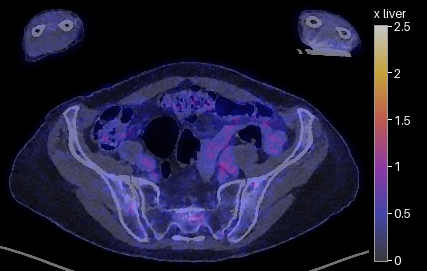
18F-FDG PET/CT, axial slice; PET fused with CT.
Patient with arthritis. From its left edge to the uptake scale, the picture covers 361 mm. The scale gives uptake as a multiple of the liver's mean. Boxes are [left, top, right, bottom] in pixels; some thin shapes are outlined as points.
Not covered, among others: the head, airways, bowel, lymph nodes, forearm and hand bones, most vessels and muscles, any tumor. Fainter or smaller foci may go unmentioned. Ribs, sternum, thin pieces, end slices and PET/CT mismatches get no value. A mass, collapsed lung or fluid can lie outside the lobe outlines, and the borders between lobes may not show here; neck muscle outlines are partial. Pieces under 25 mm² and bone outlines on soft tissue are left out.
Pelvic level.
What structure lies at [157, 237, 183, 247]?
Right deep back muscles.
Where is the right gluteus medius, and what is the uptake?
Outline 53,145 104,185 112,197 113,207 103,204 86,188 68,181 57,170 50,153; mean uptake 0.2 times the liver's.
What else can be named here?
Left deep back muscles: [204, 242, 216, 247]
Right iliac artery: [140, 153, 149, 159]
Sacrum: [132, 178, 242, 241]; mean uptake 0.4 times the liver's
Left gluteus medius: outline 319,139 323,139 326,152 309,178 262,209 260,206 274,180 306,157; mean uptake 0.2 times the liver's
Left iliac vein: [222, 159, 238, 173]
Left iliopsoas: [224, 137, 296, 173]; mean uptake 0.2 times the liver's
Left gluteus maximus: outline 291,194 293,201 286,212 261,235 250,238 262,216; mean uptake 0.2 times the liver's
Right iliopsoas: [82, 140, 143, 173]; mean uptake 0.2 times the liver's
Right iliac vein: [137, 159, 152, 170]
Right gluteus minimus: [60, 123, 76, 162]
Right ilium: outline 71,105 78,105 76,134 84,154 108,173 131,179 139,201 137,215 144,230 144,241 138,241 120,223 106,182 71,154 68,124 63,115; mean uptake 0.4 times the liver's
Left ilium: outline 300,107 313,115 313,143 299,160 284,167 271,179 260,201 256,221 247,235 239,241 229,240 229,234 238,221 244,181 267,175 298,146 301,127 297,110; mean uptake 0.4 times the liver's
Right gluteus maximus: outline 76,189 98,202 132,241 114,235 88,212 74,195; mean uptake 0.2 times the liver's